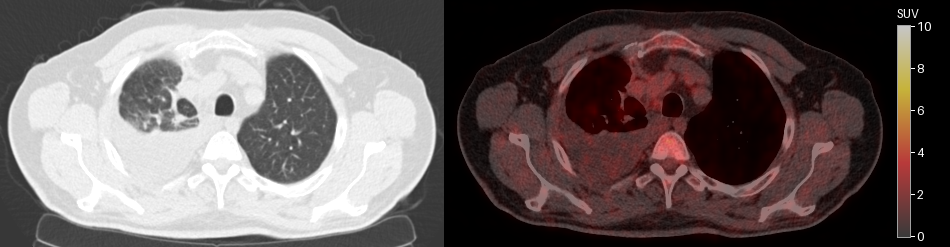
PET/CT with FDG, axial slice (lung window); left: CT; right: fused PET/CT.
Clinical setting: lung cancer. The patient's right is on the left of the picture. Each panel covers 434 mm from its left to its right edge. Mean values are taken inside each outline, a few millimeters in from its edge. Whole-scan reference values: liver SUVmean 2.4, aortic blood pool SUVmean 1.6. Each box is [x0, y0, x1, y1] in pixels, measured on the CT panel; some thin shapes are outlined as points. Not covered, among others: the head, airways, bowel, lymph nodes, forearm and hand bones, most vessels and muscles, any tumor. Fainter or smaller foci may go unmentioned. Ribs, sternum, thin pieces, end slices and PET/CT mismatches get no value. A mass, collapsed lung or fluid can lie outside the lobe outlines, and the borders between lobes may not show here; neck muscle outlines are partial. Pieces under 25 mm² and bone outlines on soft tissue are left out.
The slice passes through the chest.
Left upper lobe, [237, 54, 336, 184], SUVmean 0.4, well below the liver. The left deep back muscles are at [226, 182, 256, 207], SUVmean 1.0. Right deep back muscles [183, 180, 214, 205]: SUVmean 0.7. Left scapula, outline 370,142 383,142 384,147 367,157 362,175 347,194 350,204 365,206 365,209 359,214 332,209 313,220 315,207 339,196 360,174 364,149, SUVmean 1.1. Right scapula outline 63,133 80,137 81,158 91,174 105,186 121,190 137,202 142,211 107,191 90,210 80,207 78,201 91,192 92,182 80,165 76,149 62,141: SUVmean 1.0. The sternum is at [189, 31, 253, 56]. The vertebrae (parts of two levels) are at [205, 131, 241, 159] and [203, 165, 213, 168] and [229, 165, 237, 172] and outline 203,168 214,169 214,172 220,176 237,171 236,175 231,176 225,183 221,207 218,205 214,179 and [188, 176, 202, 185] and [238, 176, 254, 190], SUVmean 3.0. Right ribs: [111, 60, 137, 91] and [105, 142, 127, 175]. Left ribs at [295, 49, 321, 76] and [334, 119, 345, 148] and outline 242,166 283,186 299,185 326,168 330,170 310,192 285,196 258,187 243,172.